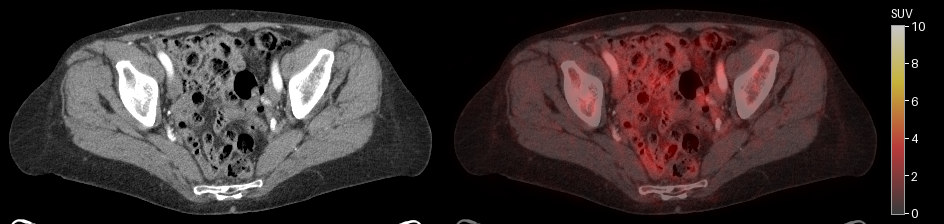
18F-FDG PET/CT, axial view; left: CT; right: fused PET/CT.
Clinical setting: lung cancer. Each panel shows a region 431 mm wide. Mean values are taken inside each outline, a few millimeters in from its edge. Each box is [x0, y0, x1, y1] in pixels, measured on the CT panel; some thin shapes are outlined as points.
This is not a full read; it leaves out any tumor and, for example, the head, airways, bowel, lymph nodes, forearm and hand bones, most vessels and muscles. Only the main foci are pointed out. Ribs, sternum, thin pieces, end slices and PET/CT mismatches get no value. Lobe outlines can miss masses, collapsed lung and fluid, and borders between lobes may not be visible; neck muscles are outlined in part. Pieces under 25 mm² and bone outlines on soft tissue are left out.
Pelvic level.
| Structure | Location | Uptake |
|---|---|---|
| left external iliac artery | [271, 59, 282, 89] | - |
| right external iliac artery | [157, 51, 171, 73] | - |
| left external iliac vein | [267, 87, 279, 101] | - |
| right external iliac vein | [167, 73, 180, 98] | - |
| left gluteus maximus | outline 357,121 371,124 370,136 362,144 318,161 290,180 272,183 272,174 309,137 | SUVmean 0.6 |
| right gluteus maximus | outline 69,119 77,119 98,130 134,137 150,145 182,174 193,195 186,197 159,175 137,164 81,146 70,132 | SUVmean 0.7 |
| left gluteus medius | [309, 50, 377, 129] | SUVmean 0.9 |
| right gluteus medius | [64, 68, 113, 127] | SUVmean 0.8 |
| left gluteus minimus | outline 346,48 353,50 354,56 348,64 345,78 330,100 318,107 334,76 337,56 | SUVmean 0.9 |
| right gluteus minimus | outline 94,64 105,68 111,87 131,118 115,112 101,95 92,73 | SUVmean 0.8 |
| left iliopsoas | [281, 33, 336, 76] | SUVmean 1.2 |
| right iliopsoas | [106, 44, 160, 78] | SUVmean 1.0 |
| left ilium | [289, 50, 333, 118] | SUVmean 1.6 |
| right ilium and acetabulum | [117, 61, 157, 126] | SUVmean 1.8 |
| sacrum | outline 257,179 262,181 260,186 246,187 237,198 227,193 228,197 220,200 214,192 195,193 194,190 197,185 223,187 250,184 | - |